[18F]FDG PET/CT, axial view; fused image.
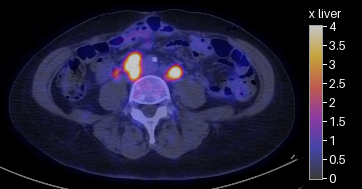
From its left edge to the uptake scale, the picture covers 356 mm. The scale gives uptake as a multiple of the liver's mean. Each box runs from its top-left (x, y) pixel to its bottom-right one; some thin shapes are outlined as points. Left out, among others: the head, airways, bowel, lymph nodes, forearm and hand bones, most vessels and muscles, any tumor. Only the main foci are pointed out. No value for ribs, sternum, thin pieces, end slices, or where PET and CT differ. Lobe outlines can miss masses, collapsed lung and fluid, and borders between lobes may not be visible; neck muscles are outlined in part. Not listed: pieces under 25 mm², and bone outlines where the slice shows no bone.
Abdomen.
The left common iliac artery is at (159, 65) to (167, 72). Right common iliac artery: (145, 56) to (155, 64). Left common iliac vein at (150, 65) to (156, 70). Left deep back muscles, (157, 116) to (206, 156), mean uptake 0.3 times the liver's. Right deep back muscles (95, 120) to (146, 156): mean uptake 0.4 times the liver's. Left psoas, (174, 78) to (203, 106), mean uptake 0.3 times the liver's. Right psoas (99, 75) to (127, 108): mean uptake 0.3 times the liver's. Vertebra (130, 76) to (169, 103) and outline (161, 108) (164, 109) (166, 115) (158, 119) (153, 128) (153, 142) (150, 143) (148, 129) (142, 122) (135, 119) (132, 113) (135, 110) (146, 118) (152, 118): mean uptake 1.0 times the liver's.
There is also increased uptake at (166, 65) to (182, 79) and (113, 70) to (118, 76) (brightest of these: peak above 4 times the liver's mean, the top of the scale), outside the named organs. Uptake is also increased at (123, 52) to (141, 80) (peak above 4 times the liver's mean, the top of the scale).